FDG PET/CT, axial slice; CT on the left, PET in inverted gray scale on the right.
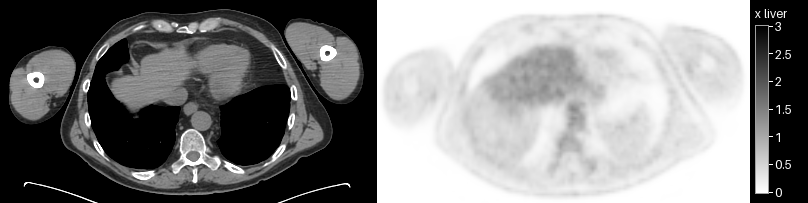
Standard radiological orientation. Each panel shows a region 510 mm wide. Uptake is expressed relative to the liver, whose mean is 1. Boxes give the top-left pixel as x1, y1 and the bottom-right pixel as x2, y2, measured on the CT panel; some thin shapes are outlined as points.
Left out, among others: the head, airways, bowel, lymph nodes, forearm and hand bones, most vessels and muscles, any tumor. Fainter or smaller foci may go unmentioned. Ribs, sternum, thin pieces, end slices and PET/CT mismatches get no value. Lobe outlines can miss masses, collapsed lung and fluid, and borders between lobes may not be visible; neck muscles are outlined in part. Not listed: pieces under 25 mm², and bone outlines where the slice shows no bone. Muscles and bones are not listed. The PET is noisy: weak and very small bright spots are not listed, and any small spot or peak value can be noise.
Lower chest and upper abdomen.
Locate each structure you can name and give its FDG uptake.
Liver x1=112 y1=50 x2=187 y2=107: here 1.1 times the whole liver's mean. Left lower lobe x1=217 y1=84 x2=289 y2=164: mean uptake 0.3 times the liver's. Right lower lobe x1=88 y1=76 x2=179 y2=169: mean uptake 0.4 times the liver's. The right middle lobe is at x1=92 y1=40 x2=127 y2=79, mean uptake 0.1 times the liver's. Myocardium x1=209 y1=50 x2=249 y2=100: mean uptake 0.5 times the liver's. The right ventricle is at x1=194 y1=44 x2=237 y2=73, mean uptake 0.5 times the liver's. Aorta, x1=191 y1=112 x2=211 y2=130, mean uptake 1.0 times the liver's. The inferior vena cava is at x1=163 y1=88 x2=187 y2=105, mean uptake 1.0 times the liver's.